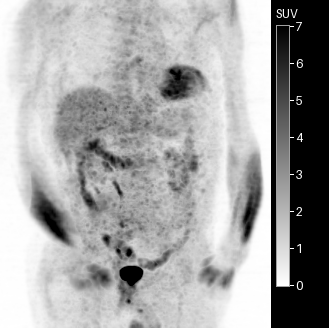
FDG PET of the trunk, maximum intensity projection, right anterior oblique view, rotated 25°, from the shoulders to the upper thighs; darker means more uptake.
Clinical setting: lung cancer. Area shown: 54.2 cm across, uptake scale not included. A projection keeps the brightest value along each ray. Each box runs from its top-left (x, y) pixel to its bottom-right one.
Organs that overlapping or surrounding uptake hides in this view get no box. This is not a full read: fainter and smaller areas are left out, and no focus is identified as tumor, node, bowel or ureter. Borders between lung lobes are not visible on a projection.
[{"structure": "heart", "location": "(126, 57) to (206, 102)", "uptake": "peak above the display maximum of SUV 7"}, {"structure": "liver", "location": "(54, 86) to (165, 160)", "uptake": "around SUV 3.2 as projected"}, {"structure": "spleen", "location": "(142, 101) to (196, 141)", "uptake": "around SUV 2.4 as projected"}, {"structure": "right kidney", "location": "(77, 133) to (117, 184)", "uptake": "SUV up to 5.9 here"}, {"structure": "left kidney", "location": "(159, 144) to (193, 198)", "uptake": "SUV up to 5.1 here"}, {"structure": "bladder", "location": "(117, 263) to (146, 300)", "uptake": "peak above the display maximum of SUV 7"}]
Increased uptake in or next to an elbow, forearm or hand covers (33, 189) to (70, 244) (peak above the display maximum of SUV 7). An area of increased uptake lies in or next to an elbow, forearm or hand, covering (241, 171) to (261, 241); peak above the display maximum of SUV 7. A focus of increased uptake lies in or next to an elbow, forearm or hand, at (90, 269) to (111, 285); SUV up to 6.1 here. There is a focus of increased uptake in or next to an elbow, forearm or hand (SUV up to 4.8 here), at (202, 267) to (216, 283). Focal uptake in the chest, left of the midline, at (124, 56) to (143, 70): SUV up to 4.7 here. Focal uptake in or next to an elbow, forearm or hand, at (222, 275) to (228, 285): SUV up to 4.7 here.
Further increased uptake at (76, 168) to (97, 210), (143, 249) to (169, 270), (122, 246) to (133, 257), (102, 234) to (111, 247) and (188, 159) to (198, 171) (highest among them: peak above the display maximum of SUV 7) lies outside the named organs, though on this projection it may overlap them. There is also increased uptake at (95, 139) to (133, 169) on this projection (SUV up to 6.9 here).